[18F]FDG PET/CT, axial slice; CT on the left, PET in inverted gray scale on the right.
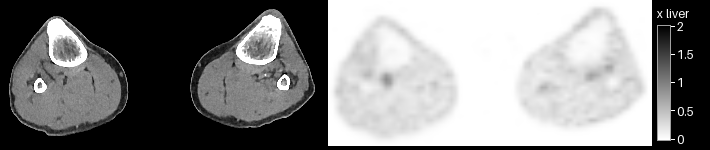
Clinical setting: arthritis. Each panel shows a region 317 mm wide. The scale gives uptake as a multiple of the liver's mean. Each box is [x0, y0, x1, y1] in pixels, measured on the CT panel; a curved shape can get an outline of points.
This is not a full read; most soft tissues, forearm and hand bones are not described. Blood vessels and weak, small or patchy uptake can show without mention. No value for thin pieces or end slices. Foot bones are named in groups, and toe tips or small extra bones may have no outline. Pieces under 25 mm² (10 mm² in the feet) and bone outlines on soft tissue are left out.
The slice passes through the lower legs.
Left fibula at [278, 74, 290, 90]. Right fibula: [33, 79, 46, 93]. Left tibia [236, 14, 281, 64]: mean uptake 0.1 times the liver's. Right tibia, [47, 19, 86, 67], mean uptake 0.1 times the liver's.